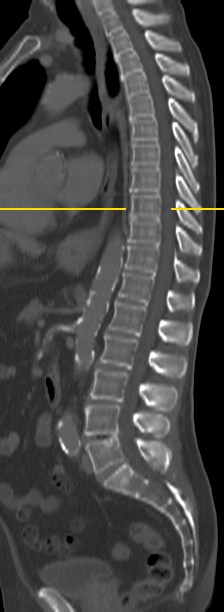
Sagittal CT along the spine; the yellow line, broken over the vertebra, marks the level of the next picture.
The slice is at T9.
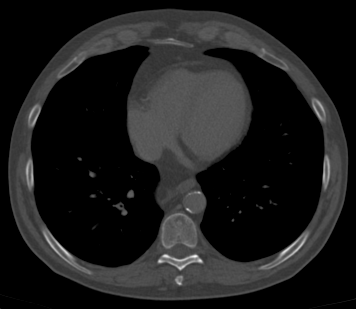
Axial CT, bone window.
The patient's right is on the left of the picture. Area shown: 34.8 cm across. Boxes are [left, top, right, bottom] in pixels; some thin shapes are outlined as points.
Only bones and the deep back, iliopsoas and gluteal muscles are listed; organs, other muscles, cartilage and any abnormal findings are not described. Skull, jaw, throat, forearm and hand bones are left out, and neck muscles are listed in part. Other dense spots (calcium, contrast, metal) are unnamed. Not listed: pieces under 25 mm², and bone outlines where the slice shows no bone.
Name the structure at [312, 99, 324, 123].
Left 7th rib.
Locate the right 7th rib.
At [28, 105, 40, 127].
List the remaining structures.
Left 9th rib: outline 307,231 306,238 294,254 275,266 258,269 262,265 274,261 279,253
T9 vertebra: [162, 213, 197, 249] and [158, 253, 203, 269]
Right 8th rib: [27, 159, 33, 190]
Right 9th rib: outline 45,228 81,267 86,268 92,274 81,271 62,258 45,238
Right deep back muscles: [130, 265, 174, 284]
Left 6th rib: [258, 48, 287, 70]
Right 6th rib: [58, 58, 82, 78]
Part of T8: [176, 275, 181, 284]
Left 8th rib: [322, 156, 329, 190]
Left deep back muscles: [185, 265, 240, 284]
Sternum: [162, 38, 179, 44]